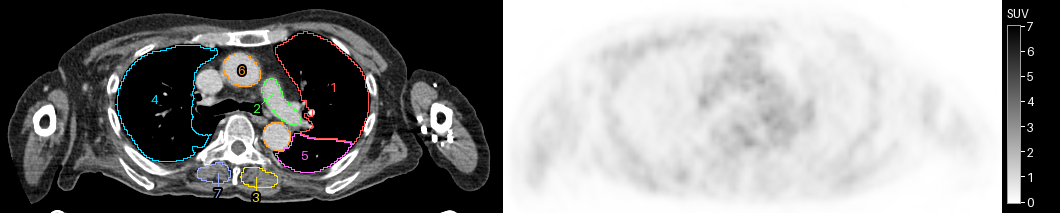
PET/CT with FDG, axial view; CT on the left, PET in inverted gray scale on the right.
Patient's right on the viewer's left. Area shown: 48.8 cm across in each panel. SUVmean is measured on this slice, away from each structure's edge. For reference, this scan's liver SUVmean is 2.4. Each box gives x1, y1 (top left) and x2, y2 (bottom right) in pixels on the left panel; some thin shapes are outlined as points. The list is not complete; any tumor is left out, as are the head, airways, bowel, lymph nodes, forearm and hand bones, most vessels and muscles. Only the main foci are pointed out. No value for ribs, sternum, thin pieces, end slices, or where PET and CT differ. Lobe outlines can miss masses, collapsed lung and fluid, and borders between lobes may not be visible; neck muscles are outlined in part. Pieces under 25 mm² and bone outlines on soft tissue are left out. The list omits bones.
Thoracic level.
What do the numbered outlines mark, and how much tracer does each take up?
1: left upper lobe, SUVmean 0.5, well below the liver
2: pulmonary artery, SUVmean 1.6, below the liver
3: left deep back muscles, SUVmean 0.9
4: right upper lobe, SUVmean 0.5, well below the liver
5: left lower lobe, SUVmean 0.7, well below the liver
6: aorta, SUVmean 1.6, below the liver
7: right deep back muscles, SUVmean 0.9